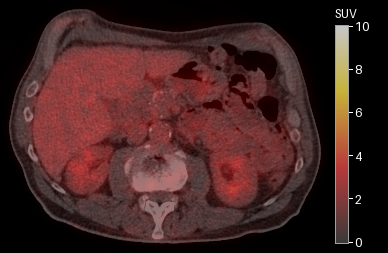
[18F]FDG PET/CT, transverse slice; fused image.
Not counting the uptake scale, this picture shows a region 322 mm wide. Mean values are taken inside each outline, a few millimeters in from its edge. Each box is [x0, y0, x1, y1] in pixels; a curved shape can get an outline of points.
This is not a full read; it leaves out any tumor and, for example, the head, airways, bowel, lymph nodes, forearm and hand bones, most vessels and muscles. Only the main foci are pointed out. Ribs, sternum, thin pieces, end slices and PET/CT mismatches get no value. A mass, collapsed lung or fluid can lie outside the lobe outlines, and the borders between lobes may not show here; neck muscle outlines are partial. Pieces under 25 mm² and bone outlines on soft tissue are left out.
Abdomen.
On this slice:
Gallbladder: [104, 99, 117, 115]
Left kidney: [213, 151, 257, 206]; SUVmean 2.5
Right kidney: [67, 147, 106, 192]; SUVmean 2.7
Liver: [33, 45, 191, 177]; SUVmean 2.3
Pancreas: [129, 91, 171, 120]; SUVmean 1.7
Stomach: [164, 59, 226, 101]; SUVmean 1.9
Aorta: [149, 121, 171, 143]; SUVmean 2.1
Inferior vena cava: [127, 124, 146, 143]; SUVmean 1.9
Left deep back muscles: [165, 207, 229, 235]; SUVmean 0.8
Right deep back muscles: [82, 205, 151, 235]; SUVmean 0.8
Left psoas: [190, 158, 208, 197]; SUVmean 0.7
Right psoas: [109, 150, 128, 195]; SUVmean 0.9
Vertebrae (parts of two levels): [135, 162, 186, 190] and [139, 196, 146, 209] and [173, 196, 177, 204] and [145, 201, 174, 238]; SUVmean 0.9
Right ribs: [27, 81, 37, 97] and [24, 107, 32, 120] and [28, 144, 37, 160] and [52, 184, 63, 192]
Left ribs: [290, 130, 298, 140] and [295, 158, 301, 170] and [264, 198, 275, 204]